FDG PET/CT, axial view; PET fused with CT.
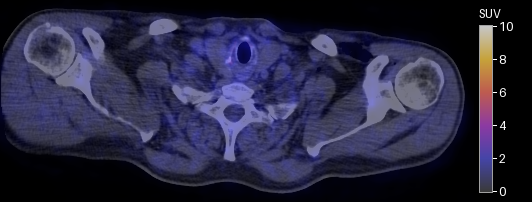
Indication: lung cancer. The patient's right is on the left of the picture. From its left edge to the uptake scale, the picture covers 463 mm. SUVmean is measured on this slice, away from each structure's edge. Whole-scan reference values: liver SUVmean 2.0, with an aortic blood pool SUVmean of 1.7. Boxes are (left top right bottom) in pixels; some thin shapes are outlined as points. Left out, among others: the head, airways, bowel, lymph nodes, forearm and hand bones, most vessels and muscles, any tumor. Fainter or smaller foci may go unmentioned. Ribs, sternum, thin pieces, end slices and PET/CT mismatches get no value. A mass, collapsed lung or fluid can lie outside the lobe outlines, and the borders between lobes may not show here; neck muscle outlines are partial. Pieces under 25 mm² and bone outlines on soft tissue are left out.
Level of the thoracic inlet.
Structures:
- Left thyroid lobe: (257 49 273 71)
- Right thyroid lobe: (208 45 229 75)
- Left deep back muscles: (238 124 273 157); SUVmean 1.0
- Right deep back muscles: (191 120 222 152); SUVmean 1.1
- Left clavicle: (311 35 336 55); SUVmean 0.8
- Right clavicle: (148 19 177 34); SUVmean 0.7
- Left humerus: (394 57 443 109); SUVmean 0.4
- Right humerus: (24 23 75 76); SUVmean 0.6
- Left scapula: outline 380,55 387,56 387,62 379,77 392,83 404,111 389,109 379,121 325,145 312,155 308,148 319,141 343,135 365,121 363,82 368,66; SUVmean 0.8
- Right scapula: outline 84,28 93,30 103,44 103,60 90,81 93,98 109,114 122,116 144,132 150,132 146,140 130,124 100,112 78,89 57,83 56,77 68,68 78,53 86,55 91,51; SUVmean 0.8
- Vertebrae (parts of two levels): (221 83 253 100) and outline 220,97 231,101 222,110 225,119 231,123 244,116 246,109 241,103 249,100 253,100 255,109 270,113 273,118 271,123 251,120 236,133 233,160 224,159 226,133 220,121 195,108 200,103 216,103; SUVmean 1.3
- Right rib: (174 86 213 103)
- Left rib: (266 103 294 119)